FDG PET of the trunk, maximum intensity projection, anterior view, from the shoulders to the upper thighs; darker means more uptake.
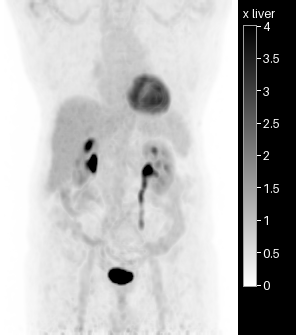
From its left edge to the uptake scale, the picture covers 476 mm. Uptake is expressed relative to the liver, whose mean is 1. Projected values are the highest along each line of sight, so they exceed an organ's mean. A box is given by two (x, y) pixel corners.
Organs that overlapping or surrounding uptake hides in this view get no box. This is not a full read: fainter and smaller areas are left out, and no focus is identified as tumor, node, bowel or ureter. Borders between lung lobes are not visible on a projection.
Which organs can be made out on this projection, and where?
Heart (95, 69)-(170, 115): peak uptake 3.3 times the liver's mean. Liver (43, 94)-(137, 198): projected value about 1.1 x the liver's mean. Spleen, (142, 104)-(189, 158), projected value about 0.8 x the liver's mean. Right kidney (68, 134)-(102, 193): peak above 4 times the liver's mean, the top of the scale. The left kidney is at (139, 139)-(175, 200), peak above 4 times the liver's mean, the top of the scale. Urinary bladder (104, 267)-(135, 288): peak above 4 times the liver's mean, the top of the scale.